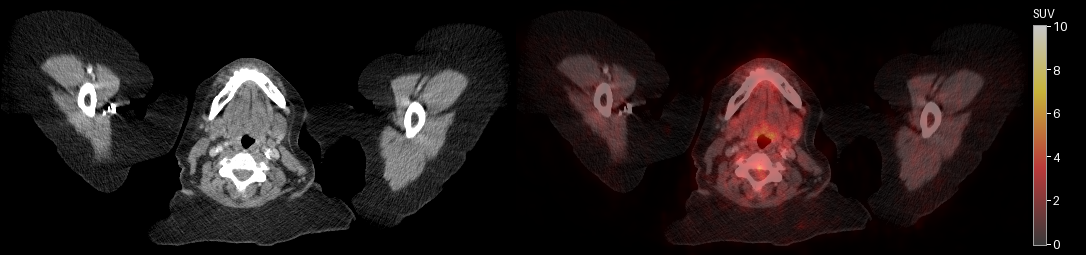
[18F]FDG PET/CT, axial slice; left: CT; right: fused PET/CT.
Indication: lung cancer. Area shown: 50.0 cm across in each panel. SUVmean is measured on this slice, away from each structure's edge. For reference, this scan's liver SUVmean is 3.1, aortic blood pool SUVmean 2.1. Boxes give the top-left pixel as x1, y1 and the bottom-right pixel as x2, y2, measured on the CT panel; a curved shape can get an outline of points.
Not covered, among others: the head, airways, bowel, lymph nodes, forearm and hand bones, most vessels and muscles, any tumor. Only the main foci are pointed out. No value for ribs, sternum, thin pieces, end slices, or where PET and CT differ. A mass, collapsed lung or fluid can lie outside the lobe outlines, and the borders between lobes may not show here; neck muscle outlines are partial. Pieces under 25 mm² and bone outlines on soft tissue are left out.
Level of the middle cervical spine.
Structures:
- Left humerus: x1=404 y1=102 x2=424 y2=137; mean SUV 1.3
- Right humerus: x1=78 y1=82 x2=96 y2=116; mean SUV 0.9
- Cervical vertebra: x1=220 y1=153 x2=268 y2=192; mean SUV 2.8
There is a focus of increased uptake at the level of the middle of the neck, near the midline, in front of the spine (SUV up to 5.2 here), at x1=238 y1=129 x2=259 y2=139.